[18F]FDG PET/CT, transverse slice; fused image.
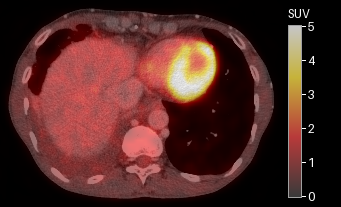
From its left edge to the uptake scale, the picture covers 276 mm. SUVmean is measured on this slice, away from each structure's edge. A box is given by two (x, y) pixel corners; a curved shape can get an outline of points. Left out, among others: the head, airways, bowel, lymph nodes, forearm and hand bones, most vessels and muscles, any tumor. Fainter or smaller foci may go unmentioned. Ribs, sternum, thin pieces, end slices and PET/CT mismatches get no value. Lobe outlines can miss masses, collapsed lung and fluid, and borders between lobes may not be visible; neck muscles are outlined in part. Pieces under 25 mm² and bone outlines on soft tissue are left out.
Level of the lung bases and upper abdomen.
[{"structure": "liver", "location": "(41, 39)-(136, 155)", "uptake": "SUVmean 1.4"}, {"structure": "left lower lobe", "location": "(165, 87)-(253, 174)", "uptake": "SUVmean 0.4, well below the liver"}, {"structure": "right lower lobe", "location": "(29, 43)-(60, 92)"}, {"structure": "right middle lobe", "location": "(65, 147)-(111, 174) and (46, 30)-(82, 45)"}, {"structure": "left upper lobe", "location": "(205, 29)-(253, 95)", "uptake": "SUVmean 0.3, well below the liver"}, {"structure": "myocardium", "location": "(168, 43)-(217, 95)", "uptake": "peak above SUV 5, the top of the scale"}, {"structure": "left ventricle", "location": "(182, 49)-(211, 83)", "uptake": "SUVmean 2.6, above the liver"}, {"structure": "right ventricle", "location": "(146, 38)-(196, 78)", "uptake": "SUVmean 2.0, above the liver"}, {"structure": "aorta", "location": "(148, 109)-(168, 128)", "uptake": "SUVmean 1.3, similar to the liver"}, {"structure": "inferior vena cava", "location": "(112, 78)-(142, 108)", "uptake": "SUVmean 1.1, below the liver"}, {"structure": "left deep back muscles", "location": "(148, 173)-(196, 194)", "uptake": "SUVmean 0.7"}, {"structure": "right deep back muscles", "location": "(97, 173)-(139, 192)", "uptake": "SUVmean 0.6"}, {"structure": "vertebra", "location": "(123, 126)-(162, 157) and (126, 166)-(159, 183)"}, {"structure": "right ribs", "location": "(35, 30)-(50, 45) and (23, 67)-(30, 82) and (25, 98)-(28, 112) and (29, 132)-(37, 151) and (51, 167)-(67, 182) and (88, 175)-(104, 183)"}, {"structure": "left ribs", "location": "(231, 35)-(244, 48) and (249, 66)-(258, 80) and (254, 93)-(258, 109) and (251, 124)-(256, 140) and (225, 158)-(241, 175) and (181, 173)-(199, 180)"}]